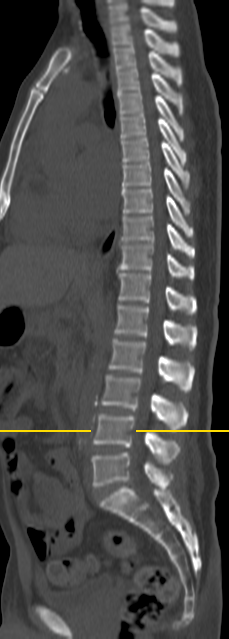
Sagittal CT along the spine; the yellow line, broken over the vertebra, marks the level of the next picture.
The line runs through the body of L4.
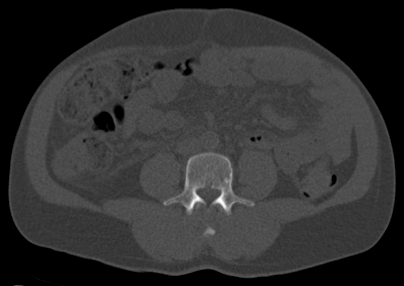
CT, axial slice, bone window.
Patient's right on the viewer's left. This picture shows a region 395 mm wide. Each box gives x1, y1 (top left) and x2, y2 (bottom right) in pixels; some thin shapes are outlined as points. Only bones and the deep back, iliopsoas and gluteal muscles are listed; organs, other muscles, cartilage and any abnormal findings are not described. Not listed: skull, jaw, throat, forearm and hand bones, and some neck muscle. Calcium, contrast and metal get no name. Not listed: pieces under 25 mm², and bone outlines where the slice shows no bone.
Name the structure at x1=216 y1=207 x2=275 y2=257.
Left deep back muscles.
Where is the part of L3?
At x1=205 y1=229 x2=214 y2=234.
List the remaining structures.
Right psoas: x1=141 y1=153 x2=181 y2=195
Right deep back muscles: x1=136 y1=207 x2=203 y2=258
L4 vertebra: x1=164 y1=152 x2=254 y2=212
Left psoas: x1=238 y1=150 x2=274 y2=197